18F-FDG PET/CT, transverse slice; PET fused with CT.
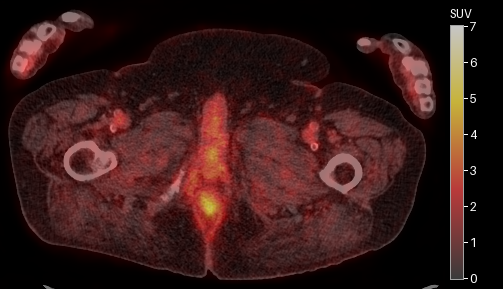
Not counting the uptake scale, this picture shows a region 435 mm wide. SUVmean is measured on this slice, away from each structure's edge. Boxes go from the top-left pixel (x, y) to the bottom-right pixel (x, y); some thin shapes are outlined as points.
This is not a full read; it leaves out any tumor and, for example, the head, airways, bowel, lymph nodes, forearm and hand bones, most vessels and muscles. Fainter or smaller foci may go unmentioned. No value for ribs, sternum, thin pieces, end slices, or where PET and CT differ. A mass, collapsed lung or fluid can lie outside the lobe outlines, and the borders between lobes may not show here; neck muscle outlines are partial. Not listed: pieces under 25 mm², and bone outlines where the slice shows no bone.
The slice passes through the pelvis.
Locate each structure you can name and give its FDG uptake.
Anatomy and uptake:
- Left gluteus maximus: (246, 206) to (364, 261); SUVmean 0.8
- Right gluteus maximus: (54, 191) to (165, 253); SUVmean 0.8
- Right ischium: (162, 171) to (182, 201)
- Left femur: (319, 153) to (362, 193); SUVmean 0.9
- Right femur: (64, 140) to (115, 180); SUVmean 1.1
Focal uptake in the region below the hip bones, near the midline, at (203, 199) to (214, 213): peak SUV 5.2 in this picture.